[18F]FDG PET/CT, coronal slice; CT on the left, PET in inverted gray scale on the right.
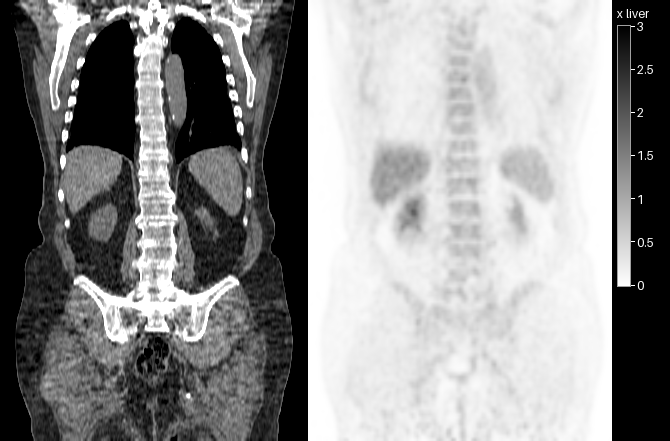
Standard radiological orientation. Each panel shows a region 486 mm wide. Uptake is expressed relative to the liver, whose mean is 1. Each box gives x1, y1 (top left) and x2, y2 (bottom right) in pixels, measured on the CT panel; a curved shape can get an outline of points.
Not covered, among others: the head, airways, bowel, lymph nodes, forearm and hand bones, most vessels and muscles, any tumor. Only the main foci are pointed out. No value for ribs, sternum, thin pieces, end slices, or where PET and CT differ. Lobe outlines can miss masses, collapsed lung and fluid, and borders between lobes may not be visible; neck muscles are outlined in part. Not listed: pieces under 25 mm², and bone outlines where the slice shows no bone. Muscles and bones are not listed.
The plane lies in the back part of the trunk.
[{"structure": "left kidney", "location": "x1=199 y1=210 x2=211 y2=224"}, {"structure": "right kidney", "location": "x1=89 y1=206 x2=116 y2=240", "uptake": "mean uptake 1.1 times the liver's"}, {"structure": "liver", "location": "x1=64 y1=147 x2=121 y2=212", "uptake": "mean uptake on this slice 1.1 times the whole liver's mean"}, {"structure": "left lower lobe", "location": "x1=175 y1=66 x2=240 y2=162", "uptake": "mean uptake 0.2 times the liver's"}, {"structure": "right lower lobe", "location": "x1=66 y1=56 x2=134 y2=159", "uptake": "mean uptake 0.2 times the liver's"}, {"structure": "left upper lobe", "location": "x1=171 y1=19 x2=224 y2=71", "uptake": "mean uptake 0.2 times the liver's"}, {"structure": "right upper lobe", "location": "x1=82 y1=22 x2=133 y2=71", "uptake": "mean uptake 0.2 times the liver's"}, {"structure": "spleen", "location": "x1=188 y1=147 x2=241 y2=215", "uptake": "mean uptake 0.6 times the liver's"}, {"structure": "aorta", "location": "x1=165 y1=53 x2=187 y2=127", "uptake": "mean uptake 0.6 times the liver's"}]